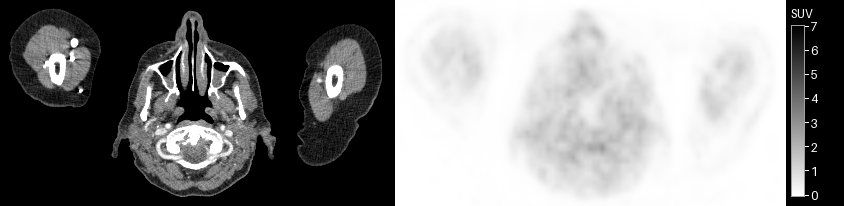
PET/CT with FDG, axial view; left: CT; right: PET, darker meaning more uptake.
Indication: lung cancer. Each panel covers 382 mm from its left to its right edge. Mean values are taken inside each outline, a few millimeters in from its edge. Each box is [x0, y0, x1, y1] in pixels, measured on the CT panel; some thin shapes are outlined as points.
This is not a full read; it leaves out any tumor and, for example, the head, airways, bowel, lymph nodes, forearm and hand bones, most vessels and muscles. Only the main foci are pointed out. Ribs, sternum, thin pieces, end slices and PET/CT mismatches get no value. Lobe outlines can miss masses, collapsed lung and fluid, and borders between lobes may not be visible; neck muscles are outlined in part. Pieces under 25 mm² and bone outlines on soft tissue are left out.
Level of the upper cervical spine.
Left humerus, [326, 65, 342, 98], SUVmean about 0.8. Right humerus [46, 53, 65, 85]: SUVmean about 0.7. The cervical vertebrae (parts of two levels) are at [167, 125, 222, 152] and [188, 132, 198, 143] and [180, 161, 206, 169].